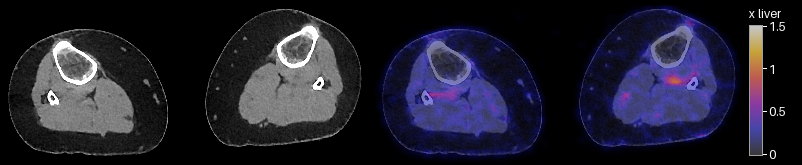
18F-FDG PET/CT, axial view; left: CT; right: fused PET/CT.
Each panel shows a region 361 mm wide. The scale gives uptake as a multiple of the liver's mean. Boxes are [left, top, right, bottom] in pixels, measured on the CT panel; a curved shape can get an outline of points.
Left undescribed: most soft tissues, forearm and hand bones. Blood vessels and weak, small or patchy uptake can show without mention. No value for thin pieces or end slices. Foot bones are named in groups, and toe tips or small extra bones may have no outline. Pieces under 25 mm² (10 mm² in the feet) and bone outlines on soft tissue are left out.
Lower legs.
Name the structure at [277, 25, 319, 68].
Left tibia, mean uptake 0.1 times the liver's.
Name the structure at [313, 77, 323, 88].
Left fibula.
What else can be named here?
Right tibia: [52, 40, 97, 85]; mean uptake 0.1 times the liver's
Right fibula: [48, 89, 57, 103]